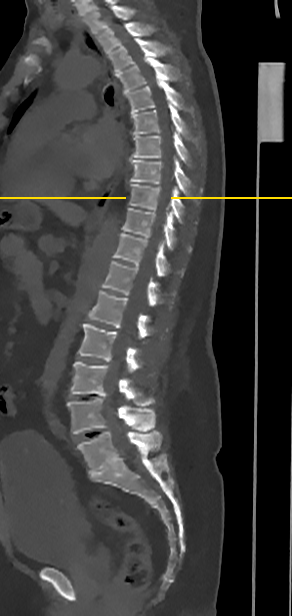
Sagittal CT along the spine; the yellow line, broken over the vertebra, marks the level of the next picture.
The line runs through the body of T9.
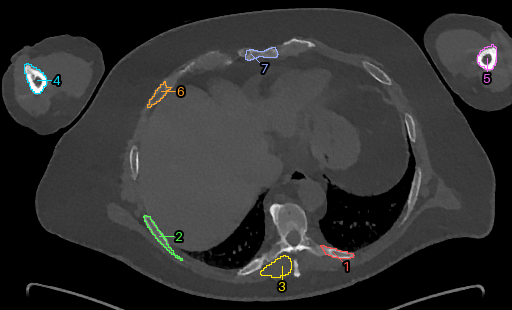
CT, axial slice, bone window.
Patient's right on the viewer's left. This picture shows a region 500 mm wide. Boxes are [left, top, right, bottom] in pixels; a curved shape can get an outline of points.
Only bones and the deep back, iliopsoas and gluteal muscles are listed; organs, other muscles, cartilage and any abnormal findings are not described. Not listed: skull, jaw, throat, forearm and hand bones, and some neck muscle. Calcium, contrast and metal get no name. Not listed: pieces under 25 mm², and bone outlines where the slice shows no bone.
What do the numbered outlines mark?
1: left 9th rib
2: right 8th rib
3: right deep back muscles
4: right humerus
5: left humerus
6: right 6th rib
7: sternum
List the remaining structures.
Part of T8: [295, 262, 300, 275]
T9 vertebra: [265, 204, 323, 261]
Left 6th rib: [363, 61, 391, 84]
Left 7th rib: [405, 113, 414, 141]
Left 8th rib: outline 418,167 420,168 420,181 416,200 407,218 403,220 408,212 409,193
Right 7th rib: [129, 145, 137, 180]
Right 9th rib: [237, 250, 269, 275]
Left deep back muscles: [300, 253, 334, 270]